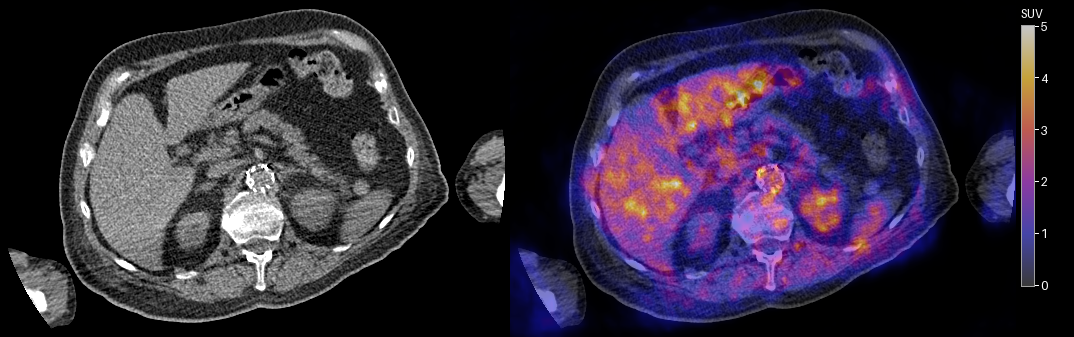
[18F]FDG PET/CT, axial slice; left: CT; right: fused PET/CT.
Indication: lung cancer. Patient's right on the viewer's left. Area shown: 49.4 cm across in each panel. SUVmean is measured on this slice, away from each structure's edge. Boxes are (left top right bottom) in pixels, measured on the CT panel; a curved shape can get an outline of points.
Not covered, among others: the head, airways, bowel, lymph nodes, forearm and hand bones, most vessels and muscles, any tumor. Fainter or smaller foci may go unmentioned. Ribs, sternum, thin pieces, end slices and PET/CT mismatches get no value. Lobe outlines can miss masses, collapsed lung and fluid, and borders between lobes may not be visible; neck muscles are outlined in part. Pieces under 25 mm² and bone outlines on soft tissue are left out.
Abdominal level.
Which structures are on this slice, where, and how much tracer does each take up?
Left adrenal gland at (278 164 304 177). Right adrenal gland at (200 183 214 189). Left kidney, (291 189 334 228), SUVmean about 2.9. Right kidney (175 212 208 246): SUVmean about 1.6. Liver, (89 63 248 269), SUVmean about 2.4. Pancreas outline 260,109 274,113 283,123 301,130 302,142 308,147 305,151 316,155 326,169 344,178 350,194 343,194 339,183 320,179 307,166 300,165 288,154 288,146 283,143 281,135 261,125 243,131 248,116: SUVmean about 1.1. Spleen at (342 190 390 242). The stomach is at (211 66 285 126), SUVmean about 2.2; in or next to it: peak over SUV 5, where the scale ends. Aorta, (246 164 273 189), SUVmean about 2.6. Inferior vena cava (208 161 233 177): SUVmean about 2.4. Portal and splenic vein: (198 147 230 160) and (252 135 276 146). The left deep back muscles are at (268 253 330 289), SUVmean about 1.8. The right deep back muscles are at (182 264 253 299), SUVmean about 1.4. Left psoas: (286 230 291 239). Right psoas at (220 233 228 246). The left humerus is at (497 184 502 196). Vertebrae (parts of two levels) (235 192 247 199) and (222 206 282 242) and (245 250 270 289): SUVmean about 1.8. The right ribs are at (98 113 107 123) and (80 144 91 165) and (80 201 88 217) and (115 260 134 269) and (175 272 196 277). Left ribs at (375 80 385 91) and (389 107 398 122) and (408 147 413 163) and (380 213 393 226) and (334 246 348 251).
Increased uptake in or close to the left kidney lies at (309 198 314 203); peak SUV 4.5 in this picture.